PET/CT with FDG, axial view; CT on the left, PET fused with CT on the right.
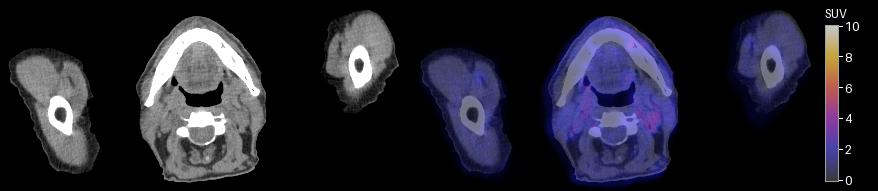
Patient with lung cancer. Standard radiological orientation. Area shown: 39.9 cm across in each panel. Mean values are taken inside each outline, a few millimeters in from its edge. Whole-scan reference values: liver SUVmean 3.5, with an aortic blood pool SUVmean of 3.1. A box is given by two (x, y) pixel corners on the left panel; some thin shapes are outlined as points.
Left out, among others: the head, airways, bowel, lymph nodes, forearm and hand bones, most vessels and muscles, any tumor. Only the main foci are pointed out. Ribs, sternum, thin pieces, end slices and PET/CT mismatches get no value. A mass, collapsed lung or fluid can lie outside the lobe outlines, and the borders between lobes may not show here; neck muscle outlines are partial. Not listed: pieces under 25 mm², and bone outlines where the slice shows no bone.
Level of the upper cervical spine.
Left humerus, (349, 44)-(371, 87), mean SUV 0.6. Right humerus, (48, 95)-(72, 135), mean SUV 0.4. Cervical vertebra: (184, 113)-(225, 134) and (177, 127)-(187, 136).